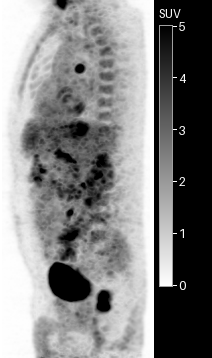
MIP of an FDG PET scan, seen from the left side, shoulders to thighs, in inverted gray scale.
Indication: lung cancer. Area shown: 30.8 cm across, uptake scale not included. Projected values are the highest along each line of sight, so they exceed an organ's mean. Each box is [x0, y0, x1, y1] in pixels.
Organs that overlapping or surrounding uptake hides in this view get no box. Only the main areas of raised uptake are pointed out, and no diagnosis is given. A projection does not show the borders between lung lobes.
Organs that stand out:
Heart: [28, 77, 91, 125]; SUV up to 4.8 here
Bladder: [46, 261, 92, 304]; peak above the display maximum of SUV 5
Kidney region: [75, 151, 114, 218]; peak above the display maximum of SUV 5
Focal uptake at the level of the chest, at [74, 63, 85, 74]: peak above the display maximum of SUV 5. There is a focus of increased uptake at the level of the lower neck (peak above the display maximum of SUV 5), at [53, 0, 69, 10].
Further increased uptake at [95, 290, 110, 312], [57, 227, 79, 246], [54, 147, 76, 163], [60, 246, 74, 260], [65, 208, 73, 218] and [37, 167, 46, 174] (highest among them: peak above the display maximum of SUV 5) lies outside the named organs, though on this projection it may overlap them.